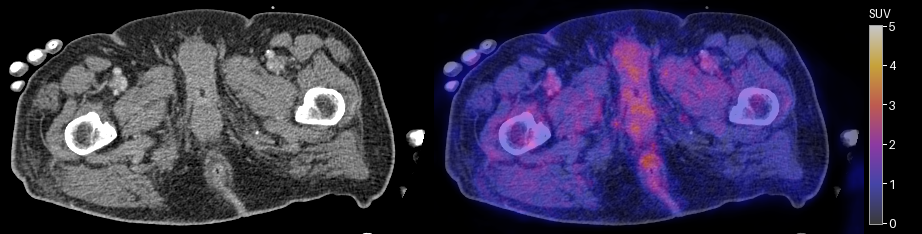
FDG PET/CT, axial slice; left: CT; right: fused PET/CT.
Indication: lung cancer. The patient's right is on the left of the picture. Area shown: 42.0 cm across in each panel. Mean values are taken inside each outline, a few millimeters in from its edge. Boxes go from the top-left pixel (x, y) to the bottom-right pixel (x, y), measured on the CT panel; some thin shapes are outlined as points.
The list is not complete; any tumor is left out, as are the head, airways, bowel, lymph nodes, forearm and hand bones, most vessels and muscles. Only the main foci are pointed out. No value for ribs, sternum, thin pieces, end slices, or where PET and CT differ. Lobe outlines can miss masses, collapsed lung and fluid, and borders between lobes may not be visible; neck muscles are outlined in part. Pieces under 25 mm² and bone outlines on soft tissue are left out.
Upper thighs.
[{"structure": "left gluteus maximus", "location": "(292, 134) to (363, 176)", "uptake": "SUVmean about 0.9"}, {"structure": "right gluteus maximus", "location": "(56, 166) to (158, 205)", "uptake": "SUVmean about 1.2"}, {"structure": "left femur", "location": "(296, 87) to (344, 125)", "uptake": "SUVmean about 1.3"}, {"structure": "right femur", "location": "(65, 111) to (115, 154)", "uptake": "SUVmean about 1.4"}]